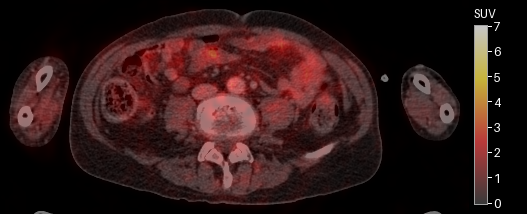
FDG PET/CT, transverse slice; fused image.
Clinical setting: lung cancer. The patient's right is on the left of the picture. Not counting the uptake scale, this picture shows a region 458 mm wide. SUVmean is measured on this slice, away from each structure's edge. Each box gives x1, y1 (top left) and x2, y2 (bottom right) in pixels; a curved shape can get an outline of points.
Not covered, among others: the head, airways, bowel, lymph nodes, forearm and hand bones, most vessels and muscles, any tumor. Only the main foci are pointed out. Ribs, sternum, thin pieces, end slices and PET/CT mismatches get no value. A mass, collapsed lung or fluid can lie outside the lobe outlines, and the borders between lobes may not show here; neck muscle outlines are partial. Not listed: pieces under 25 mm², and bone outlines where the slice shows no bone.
Level of the iliac crests.
[{"structure": "aorta", "location": "x1=227 y1=78 x2=244 y2=92"}, {"structure": "inferior vena cava", "location": "x1=192 y1=84 x2=217 y2=98", "uptake": "SUVmean 1.8"}, {"structure": "left deep back muscles", "location": "x1=235 y1=159 x2=289 y2=192", "uptake": "SUVmean 0.8"}, {"structure": "right deep back muscles", "location": "x1=159 y1=158 x2=218 y2=190", "uptake": "SUVmean 0.6"}, {"structure": "left psoas", "location": "x1=261 y1=98 x2=292 y2=133", "uptake": "SUVmean 1.3"}, {"structure": "right psoas", "location": "x1=165 y1=98 x2=194 y2=135", "uptake": "SUVmean 1.1"}, {"structure": "left ilium", "location": "x1=304 y1=142 x2=335 y2=160"}, {"structure": "vertebrae (parts of two levels)", "location": "outline 219,98 234,98 246,104 254,116 251,129 248,129 250,127 242,111 229,104 219,104 210,110 206,114 209,118 204,129 202,113 207,107 202,106 200,112 198,107 205,101 211,104 and x1=198 y1=142 x2=212 y2=160 and x1=236 y1=142 x2=252 y2=161 and x1=205 y1=150 x2=221 y2=163 and x1=230 y1=150 x2=243 y2=161 and x1=224 y1=162 x2=231 y2=186"}]